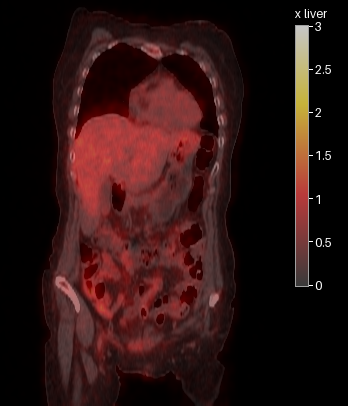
18F-FDG PET/CT, coronal reformat; fused image.
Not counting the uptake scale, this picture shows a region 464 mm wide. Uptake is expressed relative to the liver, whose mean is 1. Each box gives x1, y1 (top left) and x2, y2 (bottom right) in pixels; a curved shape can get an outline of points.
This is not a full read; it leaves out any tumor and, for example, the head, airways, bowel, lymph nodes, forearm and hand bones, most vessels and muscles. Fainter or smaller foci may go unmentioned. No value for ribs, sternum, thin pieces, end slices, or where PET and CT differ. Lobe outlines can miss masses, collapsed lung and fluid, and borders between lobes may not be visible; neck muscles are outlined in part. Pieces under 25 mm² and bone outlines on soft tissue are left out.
The plane lies in the front part of the trunk.
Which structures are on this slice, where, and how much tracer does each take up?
Outlined structures:
- Gallbladder: x1=99 y1=178 x2=110 y2=214; mean uptake 0.5 times the liver's
- Liver: x1=75 y1=116 x2=183 y2=233; here 0.9 times the whole liver's mean
- Left lower lobe: x1=201 y1=116 x2=216 y2=133
- Right lower lobe: x1=76 y1=119 x2=85 y2=133
- Right middle lobe: x1=79 y1=84 x2=133 y2=118; mean uptake 0.3 times the liver's
- Left upper lobe: outline 169,56 186,56 191,62 195,62 195,65 203,72 203,77 206,78 211,87 216,124 211,115 204,115 203,109 193,91 189,90 189,87 185,86 180,78 173,71 170,71 167,65 164,65 163,59 168,59; mean uptake 0.2 times the liver's
- Right upper lobe: x1=84 y1=44 x2=156 y2=86; mean uptake 0.2 times the liver's
- Pancreas: x1=134 y1=197 x2=147 y2=205
- Stomach: x1=151 y1=131 x2=199 y2=224; mean uptake 0.5 times the liver's
- Myocardium: outline 174,94 189,94 199,106 201,118 195,127 189,127 188,130 185,130 184,127 176,127 169,118 168,103
- Right atrium: x1=128 y1=87 x2=139 y2=115
- Left ventricle: x1=174 y1=97 x2=196 y2=124; mean uptake 0.7 times the liver's
- Right ventricle: x1=139 y1=78 x2=178 y2=130; mean uptake 0.6 times the liver's
- Right external iliac or femoral artery: x1=98 y1=340 x2=101 y2=346
- Right gluteus minimus: x1=62 y1=294 x2=71 y2=318
- Right iliopsoas: x1=78 y1=303 x2=93 y2=346; mean uptake 0.3 times the liver's
- Left ilium: x1=209 y1=294 x2=217 y2=305
- Right ilium: outline 56,278 64,278 66,283 69,284 77,300 78,311 76,311 74,303 68,294 56,286; mean uptake 0.6 times the liver's
- Sternum: x1=142 y1=44 x2=160 y2=58
- Right ribs: x1=108 y1=41 x2=115 y2=49 and x1=93 y1=53 x2=98 y2=58 and x1=83 y1=69 x2=88 y2=77 and x1=78 y1=87 x2=82 y2=96 and x1=74 y1=106 x2=78 y2=115 and x1=70 y1=128 x2=74 y2=136 and x1=70 y1=153 x2=74 y2=161
- Left ribs: x1=200 y1=62 x2=204 y2=71 and x1=210 y1=78 x2=214 y2=86 and x1=215 y1=97 x2=219 y2=105 and x1=217 y1=116 x2=222 y2=124 and x1=218 y1=137 x2=223 y2=146 and x1=212 y1=162 x2=218 y2=174